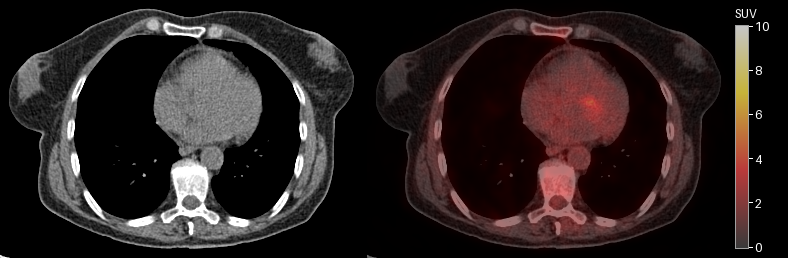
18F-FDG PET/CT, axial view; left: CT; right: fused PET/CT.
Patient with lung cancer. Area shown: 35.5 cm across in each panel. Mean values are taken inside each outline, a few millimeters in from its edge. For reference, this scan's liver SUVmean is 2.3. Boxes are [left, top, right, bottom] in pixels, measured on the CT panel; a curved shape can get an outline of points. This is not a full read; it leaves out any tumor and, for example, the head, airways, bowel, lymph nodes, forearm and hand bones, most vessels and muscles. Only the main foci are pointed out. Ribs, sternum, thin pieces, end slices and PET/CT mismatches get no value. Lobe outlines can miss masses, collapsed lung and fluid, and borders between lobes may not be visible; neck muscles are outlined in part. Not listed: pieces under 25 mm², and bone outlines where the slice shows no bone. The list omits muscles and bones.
The slice passes through the chest.
[{"structure": "left lower lobe", "location": "[212, 117, 299, 217]", "uptake": "SUVmean about 0.4, well below the liver"}, {"structure": "right lower lobe", "location": "[75, 104, 179, 217]", "uptake": "SUVmean about 0.5, well below the liver"}, {"structure": "right middle lobe", "location": "[76, 35, 195, 117]", "uptake": "SUVmean about 0.4, well below the liver"}, {"structure": "left upper lobe", "location": "outline 206,40 246,44 268,57 279,67 296,94 299,103 297,117 277,116 261,122 264,94 255,74 231,50 210,45", "uptake": "SUVmean about 0.3, well below the liver"}, {"structure": "myocardium", "location": "outline 241,75 252,78 262,89 263,114 251,134 238,137 233,131 249,122 255,108 252,92 243,88 226,100 212,96 212,92", "uptake": "SUVmean about 1.8, below the liver"}, {"structure": "left atrium", "location": "[183, 115, 232, 143]", "uptake": "SUVmean about 1.7, below the liver"}, {"structure": "right atrium", "location": "[152, 78, 189, 130]", "uptake": "SUVmean about 1.6, below the liver"}, {"structure": "left ventricle", "location": "[204, 89, 254, 130]", "uptake": "SUVmean about 2.4, similar to the liver"}, {"structure": "right ventricle", "location": "[184, 54, 240, 93]", "uptake": "SUVmean about 1.4, below the liver"}, {"structure": "aorta", "location": "[201, 146, 223, 170]", "uptake": "SUVmean about 1.7, below the liver"}]